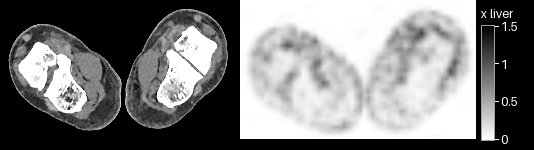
18F-FDG PET/CT, transverse slice; left: CT; right: PET, darker meaning more uptake.
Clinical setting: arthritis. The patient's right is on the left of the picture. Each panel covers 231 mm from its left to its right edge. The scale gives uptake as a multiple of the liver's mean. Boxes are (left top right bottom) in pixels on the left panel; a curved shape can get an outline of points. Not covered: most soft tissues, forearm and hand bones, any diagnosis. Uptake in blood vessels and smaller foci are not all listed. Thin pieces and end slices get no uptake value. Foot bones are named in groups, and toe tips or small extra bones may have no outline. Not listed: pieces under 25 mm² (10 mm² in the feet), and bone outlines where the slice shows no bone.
Ankle or foot level.
Outlined structures:
- Left tarsal bones: (156 26 216 108); about 0.2 x liver away from the focus
- Right tarsal bones: (18 43 86 113); about 0.2 x liver
A focus of increased uptake lies at the edge of the left tarsal bones, at (173 29 184 39); up to 1.1 x liver. There is a focus of increased uptake in the left ankle or foot, next to the left tarsal bones (up to 1.0 x liver), at (209 60 216 74). Blood vessels and other physiologic uptake can look like this, as can disease.